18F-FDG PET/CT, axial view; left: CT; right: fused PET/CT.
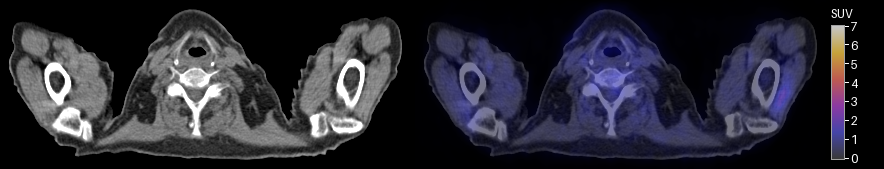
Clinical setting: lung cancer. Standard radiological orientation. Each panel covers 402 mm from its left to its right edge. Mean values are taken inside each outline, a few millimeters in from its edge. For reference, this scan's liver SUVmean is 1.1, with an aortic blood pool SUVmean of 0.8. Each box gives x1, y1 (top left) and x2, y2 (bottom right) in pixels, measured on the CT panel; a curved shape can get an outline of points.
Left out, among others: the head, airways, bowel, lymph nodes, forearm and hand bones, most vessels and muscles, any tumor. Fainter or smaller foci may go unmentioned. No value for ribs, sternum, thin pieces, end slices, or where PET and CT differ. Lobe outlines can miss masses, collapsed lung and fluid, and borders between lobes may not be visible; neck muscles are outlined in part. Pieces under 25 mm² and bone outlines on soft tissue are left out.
Lower neck.
Left deep back muscles (part) x1=205 y1=113 x2=225 y2=132: SUVmean 0.6. Right deep back muscles (part), x1=165 y1=110 x2=185 y2=131, SUVmean 0.6. The left clavicle is at x1=311 y1=113 x2=327 y2=135, SUVmean 0.3. Right clavicle at x1=83 y1=122 x2=90 y2=137. Left humerus, x1=337 y1=58 x2=364 y2=109, SUVmean 0.5. The right humerus is at x1=45 y1=61 x2=69 y2=104, SUVmean 0.5. Left scapula x1=327 y1=105 x2=360 y2=132: SUVmean 0.3. Right scapula x1=54 y1=107 x2=83 y2=134: SUVmean 0.4. The cervical vertebrae (parts of two levels) are at x1=171 y1=67 x2=218 y2=86 and outline 219,82 227,86 220,89 219,94 209,97 199,110 199,134 194,134 194,107 189,106 181,92 168,91 168,87 171,84 181,85 187,98 198,102 205,97 211,85 and x1=168 y1=92 x2=181 y2=95, SUVmean 1.2.